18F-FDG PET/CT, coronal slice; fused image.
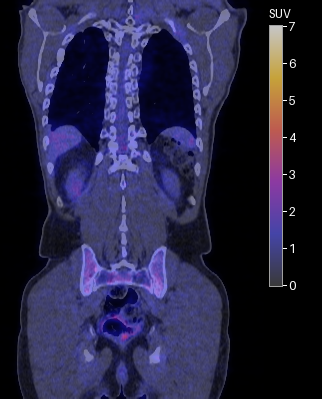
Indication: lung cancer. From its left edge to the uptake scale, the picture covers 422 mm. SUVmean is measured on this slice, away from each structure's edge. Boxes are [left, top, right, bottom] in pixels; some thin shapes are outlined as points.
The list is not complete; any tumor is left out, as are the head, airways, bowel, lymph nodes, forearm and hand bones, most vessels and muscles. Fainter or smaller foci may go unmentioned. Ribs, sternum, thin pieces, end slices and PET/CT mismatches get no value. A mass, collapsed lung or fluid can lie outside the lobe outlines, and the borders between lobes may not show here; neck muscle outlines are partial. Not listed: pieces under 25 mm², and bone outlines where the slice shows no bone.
The plane lies in the back part of the trunk.
[{"structure": "left kidney", "location": "[163, 170, 179, 196]"}, {"structure": "right kidney", "location": "[65, 170, 83, 196]"}, {"structure": "liver", "location": "[51, 127, 79, 160]", "uptake": "SUVmean 1.6"}, {"structure": "left lower lobe", "location": "[138, 37, 194, 141]", "uptake": "SUVmean 0.4"}, {"structure": "right lower lobe", "location": "[49, 56, 107, 149]", "uptake": "SUVmean 0.5"}, {"structure": "left upper lobe", "location": "[152, 30, 173, 40]"}, {"structure": "right upper lobe", "location": "[57, 28, 107, 80]", "uptake": "SUVmean 0.5"}, {"structure": "spleen", "location": "[163, 127, 192, 147]", "uptake": "SUVmean 1.3"}, {"structure": "left deep back muscles", "location": "[126, 161, 164, 265] and [134, 0, 151, 23]", "uptake": "SUVmean 0.7"}, {"structure": "right deep back muscles", "location": "[79, 165, 121, 263] and [106, 0, 125, 23]", "uptake": "SUVmean 0.7"}, {"structure": "left gluteus maximus", "location": "[136, 264, 218, 398]", "uptake": "SUVmean 0.7"}, {"structure": "right gluteus maximus", "location": "[29, 262, 107, 398]", "uptake": "SUVmean 0.6"}, {"structure": "left gluteus medius", "location": "[167, 251, 179, 280]", "uptake": "SUVmean 0.7"}, {"structure": "right gluteus medius", "location": "[71, 249, 81, 272]"}, {"structure": "left ilium", "location": "[148, 245, 166, 297]", "uptake": "SUVmean 1.8"}, {"structure": "left ischium", "location": "[149, 347, 159, 362]"}, {"structure": "right ilium", "location": "[79, 244, 98, 295]", "uptake": "SUVmean 1.9"}, {"structure": "right ischium", "location": "[84, 350, 93, 361]"}, {"structure": "sacrum", "location": "[93, 259, 151, 293]", "uptake": "SUVmean 1.6"}, {"structure": "left scapula", "location": "outline 223,9 226,9 228,11 227,20 223,21 220,25 217,25 208,37 209,50 211,52 212,60 212,74 209,87 206,93 203,93 204,86 206,86 210,80 210,54 207,50 207,37 204,33 199,35 195,31 192,31 189,27 187,27 187,22 189,22 189,25 199,34 202,30 204,32 208,32 215,25", "uptake": "SUVmean 0.6"}, {"structure": "right scapula", "location": "outline 31,7 34,9 41,29 45,32 60,32 63,24 65,26 62,33 57,33 56,35 51,35 50,33 49,35 48,33 45,36 38,69 38,78 42,84 40,91 37,83 37,67 38,56 43,42 43,32 29,16"}, {"structure": "vertebrae (parts of 17 levels)", "location": "[127, 0, 131, 1] and [127, 6, 131, 14] and [126, 17, 133, 25] and [108, 19, 150, 36] and [114, 36, 122, 44] and [131, 36, 137, 48] and [112, 52, 118, 65] and [127, 54, 132, 66] and [109, 67, 117, 80] and [124, 69, 130, 80] and [109, 82, 116, 95] and [124, 82, 130, 95] and [110, 97, 115, 108] and [126, 97, 131, 108] and [110, 112, 114, 123] and [127, 112, 132, 121] and [109, 126, 115, 139] and [127, 126, 136, 147] and [107, 142, 132, 171] and [131, 150, 139, 156] and [133, 165, 137, 171] and [108, 167, 111, 173] and [120, 174, 125, 188] and [122, 195, 125, 211] and [119, 215, 125, 229] and [122, 234, 125, 243] and [122, 247, 125, 256]", "uptake": "SUVmean 1.1"}, {"structure": "right ribs", "location": "[81, 15, 94, 21] and [93, 21, 106, 27] and [63, 34, 72, 44] and [105, 34, 111, 40] and [109, 47, 114, 59] and [57, 49, 63, 65] and [107, 60, 111, 72] and [51, 67, 58, 78] and [105, 75, 109, 87] and [46, 84, 53, 95] and [105, 94, 108, 102] and [43, 99, 48, 110] and [104, 109, 109, 119] and [42, 116, 47, 126] and [101, 129, 107, 136] and [43, 137, 48, 147] and [95, 154, 101, 164] and [48, 163, 52, 171] and [57, 197, 62, 205]"}, {"structure": "left ribs", "location": "[166, 21, 173, 29] and [149, 26, 160, 33] and [140, 39, 147, 46] and [184, 45, 190, 53] and [134, 52, 140, 63] and [190, 62, 195, 72] and [132, 66, 137, 78] and [192, 77, 197, 85] and [132, 79, 136, 91] and [193, 90, 198, 100] and [132, 92, 137, 104] and [194, 105, 200, 113] and [134, 107, 138, 117] and [196, 118, 201, 128] and [137, 127, 145, 136] and [196, 139, 201, 151] and [143, 152, 150, 162] and [194, 165, 198, 173] and [190, 197, 193, 203]"}]